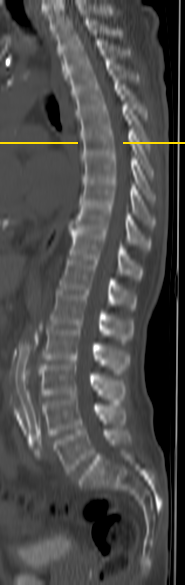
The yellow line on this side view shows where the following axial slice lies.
The slice is at T7.
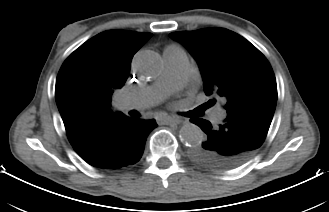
CT, axial slice, soft-tissue window.
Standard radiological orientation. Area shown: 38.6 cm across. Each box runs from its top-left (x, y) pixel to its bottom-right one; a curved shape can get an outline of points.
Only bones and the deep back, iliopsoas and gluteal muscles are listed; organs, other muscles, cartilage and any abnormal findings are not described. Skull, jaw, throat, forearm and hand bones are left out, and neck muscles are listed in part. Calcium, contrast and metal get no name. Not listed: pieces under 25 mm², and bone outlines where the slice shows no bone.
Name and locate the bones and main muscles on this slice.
Part of T6: (163, 179) to (166, 186). T7 vertebra at (145, 130) to (184, 178). Left 4th rib: (244, 34) to (268, 54). Left 5th rib at (276, 76) to (283, 99). Left 6th rib at (267, 116) to (279, 141). Left 7th rib at outline (258, 155) (260, 155) (260, 159) (257, 167) (238, 178) (221, 178) (225, 172) (237, 169). The right 4th rib is at (64, 37) to (87, 55). The right 5th rib is at (48, 76) to (54, 98). Right 6th rib: (54, 116) to (64, 135). Right 7th rib at outline (72, 152) (100, 176) (94, 177) (82, 171) (69, 157). Sternum: (150, 21) to (177, 31). Left scapula at outline (298, 137) (301, 137) (301, 142) (295, 149) (282, 152) (269, 164) (260, 168) (255, 167) (260, 163) (270, 160) (292, 139). The right scapula is at outline (28, 138) (37, 139) (58, 159) (75, 168) (71, 170) (62, 166) (46, 152) (32, 148) (27, 142). Left deep back muscles at (169, 175) to (200, 192). The right deep back muscles are at (126, 175) to (161, 192).